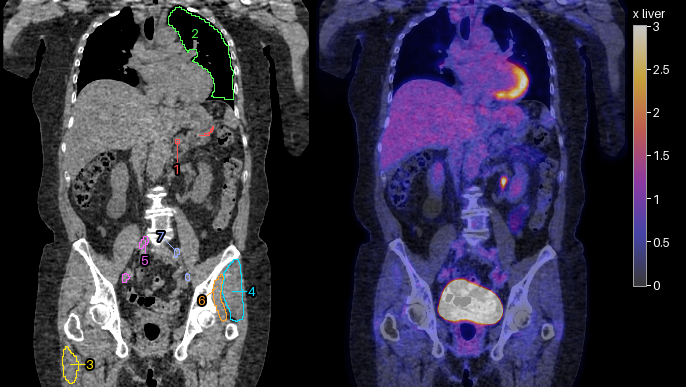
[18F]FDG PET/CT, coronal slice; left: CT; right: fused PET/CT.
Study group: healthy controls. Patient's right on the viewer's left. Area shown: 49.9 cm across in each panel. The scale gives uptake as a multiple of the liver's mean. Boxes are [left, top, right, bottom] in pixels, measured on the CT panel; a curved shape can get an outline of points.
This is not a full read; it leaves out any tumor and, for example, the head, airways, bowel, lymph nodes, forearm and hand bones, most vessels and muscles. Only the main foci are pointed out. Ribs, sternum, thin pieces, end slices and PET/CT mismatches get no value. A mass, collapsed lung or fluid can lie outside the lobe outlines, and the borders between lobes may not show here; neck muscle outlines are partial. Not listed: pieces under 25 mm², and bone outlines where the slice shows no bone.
The plane lies in the middle of the trunk.
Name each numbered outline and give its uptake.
1: portal or splenic vein
2: upper lobe of the left lung, about 0.3 x liver
3: right gluteus maximus, about 0.2 x liver
4: left gluteus medius, about 0.4 x liver
5: right iliac vein
6: left gluteus minimus, about 0.3 x liver
7: left iliac artery
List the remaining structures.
Left adrenal: [174, 148, 182, 160]
Left kidney: [191, 163, 212, 203]; about 1.0 x liver
Right kidney: [110, 164, 127, 201]
Liver: [65, 81, 160, 179]; mean uptake on this slice 1.0 times the whole liver's mean
Lower lobe of the left lung: [208, 97, 233, 107]
Lower lobe of the right lung: outline 107,75 135,76 137,84 129,85 115,80 95,80 83,85 77,91 77,85 81,82
Middle lobe of the right lung: [77, 59, 134, 84]; about 0.2 x liver
Upper lobe of the right lung: [82, 9, 137, 61]; about 0.3 x liver
Pancreas: [177, 133, 209, 151]; about 0.6 x liver
Spleen: [224, 108, 237, 129]; about 0.6 x liver
Stomach with its contents: [169, 106, 210, 131]; about 0.9 x liver
Heart muscle: outline 191,62 199,64 207,70 212,79 212,87 203,99 186,103 180,99 179,95 193,97 201,94 205,87 204,75 198,69 182,69 183,64; about 2.2 x liver
Left atrium: [144, 62, 180, 93]; about 0.9 x liver
Right atrium: [145, 85, 156, 94]
Left ventricle: [178, 70, 204, 96]; about 1.3 x liver
Aorta: [149, 135, 169, 182] and [155, 29, 176, 44]; about 0.8 x liver
Right iliac artery: [126, 268, 131, 275] and [136, 245, 138, 248]
Left iliac vein: [160, 245, 175, 264] and [179, 279, 187, 288]
IVC: [131, 132, 146, 190] and [144, 92, 160, 112]; about 0.8 x liver
Pulmonary artery: [143, 44, 180, 61]; about 0.8 x liver
Left gluteus maximus: [221, 342, 239, 385]; about 0.2 x liver
Right gluteus medius: [59, 255, 83, 316]; about 0.4 x liver
Right gluteus minimus: outline 82,261 88,265 95,288 87,305 79,313 73,313 73,309 82,301 85,289 86,283 82,272; about 0.4 x liver
Left iliopsoas muscle: outline 179,213 182,214 194,233 197,265 212,255 221,254 215,267 199,285 194,285 192,282 180,253 177,225; about 0.3 x liver
Right iliopsoas muscle: [90, 226, 139, 282]; about 0.3 x liver
Left iliac bone, acetabulum and ischium: outline 230,245 234,246 239,254 225,264 217,274 217,278 213,280 210,298 215,306 215,311 210,316 199,318 203,325 201,332 197,332 187,343 185,357 182,360 176,360 174,349 177,343 182,342 185,335 186,322 190,314 190,306 195,289 216,267 225,249; about 0.4 x liver
Right iliac bone, acetabulum and ischium: outline 82,237 86,242 93,264 104,278 109,281 114,292 119,318 119,332 128,349 125,357 120,357 116,354 118,342 109,329 104,329 105,322 108,319 108,312 105,308 94,305 91,301 96,292 94,277 84,257 73,248 73,243; about 0.5 x liver
Left femur: [198, 311, 214, 327] and [225, 324, 237, 339]; about 0.1 x liver
Right femur: [64, 314, 82, 341] and [90, 303, 109, 324]; about 0.2 x liver
Left scapula: [240, 0, 249, 3]
Vertebrae (parts of four levels): [154, 188, 162, 190] and [146, 193, 168, 212] and [146, 213, 170, 231] and [147, 235, 170, 244]; about 0.6 x liver
Right ribs: [108, 12, 118, 15] and [93, 23, 100, 27] and [82, 34, 87, 39] and [77, 47, 82, 53] and [75, 60, 79, 65] and [73, 75, 76, 83] and [71, 92, 75, 103] and [68, 117, 72, 127] and [62, 144, 64, 151] and [65, 172, 68, 178]
Left ribs: [188, 7, 196, 12] and [206, 18, 213, 22] and [221, 29, 226, 34] and [228, 41, 231, 44] and [230, 51, 234, 59] and [235, 66, 237, 74] and [233, 84, 236, 93] and [235, 107, 238, 118] and [243, 135, 246, 146] and [244, 172, 246, 179]
On PET there is increased uptake at [185, 177, 189, 187], in or next to the left kidney (peak above the display maximum of 3 x liver).
Further areas of uptake in the abdomen or pelvis: [121, 279, 185, 323]; peak above the display maximum of 3 x liver.